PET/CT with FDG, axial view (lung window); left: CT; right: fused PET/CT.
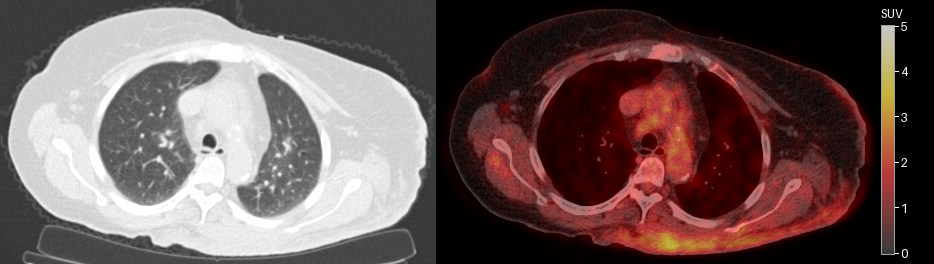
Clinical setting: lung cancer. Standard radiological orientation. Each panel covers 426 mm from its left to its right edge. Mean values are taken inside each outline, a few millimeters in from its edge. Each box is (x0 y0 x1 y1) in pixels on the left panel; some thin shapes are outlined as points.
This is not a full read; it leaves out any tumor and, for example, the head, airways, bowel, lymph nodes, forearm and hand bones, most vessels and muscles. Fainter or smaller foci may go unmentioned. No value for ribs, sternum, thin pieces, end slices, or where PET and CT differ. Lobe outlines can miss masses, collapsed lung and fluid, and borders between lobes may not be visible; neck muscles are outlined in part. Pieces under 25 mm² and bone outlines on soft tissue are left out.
Thoracic level.
[{"structure": "left upper lobe", "location": "(236 73 322 216)", "uptake": "SUVmean 0.7"}, {"structure": "right upper lobe", "location": "(98 60 219 204)", "uptake": "SUVmean 0.6"}, {"structure": "aorta", "location": "(206 87 251 181)", "uptake": "SUVmean 1.9"}, {"structure": "left deep back muscles", "location": "(209 205 235 227)", "uptake": "SUVmean 1.3"}, {"structure": "right deep back muscles", "location": "(172 202 199 223)", "uptake": "SUVmean 1.0"}, {"structure": "left scapula", "location": "outline 353,179 358,179 360,185 348,193 335,209 317,220 303,224 295,231 286,230 316,219 332,210 338,203 347,183"}, {"structure": "right scapula", "location": "outline 55,139 61,139 68,145 72,166 87,183 91,183 106,197 104,203 98,203 97,195 87,191 85,184 72,171 67,154 53,144"}, {"structure": "sternum", "location": "(208 43 242 61)"}, {"structure": "vertebra", "location": "(193 157 223 186) and (191 192 222 215)", "uptake": "SUVmean 1.7"}, {"structure": "right ribs", "location": "(98 80 122 115) and (90 147 105 179) and outline 190,179 193,185 188,193 173,207 156,213 130,212 112,195 139,207 150,207 172,198"}, {"structure": "left ribs", "location": "(275 68 299 90) and (321 133 329 166) and (306 183 323 209) and outline 227,198 250,216 264,220 277,220 277,223 272,226 249,223 234,214"}]